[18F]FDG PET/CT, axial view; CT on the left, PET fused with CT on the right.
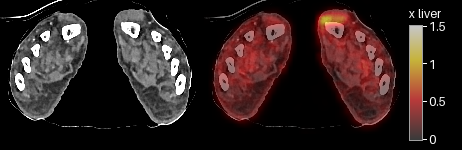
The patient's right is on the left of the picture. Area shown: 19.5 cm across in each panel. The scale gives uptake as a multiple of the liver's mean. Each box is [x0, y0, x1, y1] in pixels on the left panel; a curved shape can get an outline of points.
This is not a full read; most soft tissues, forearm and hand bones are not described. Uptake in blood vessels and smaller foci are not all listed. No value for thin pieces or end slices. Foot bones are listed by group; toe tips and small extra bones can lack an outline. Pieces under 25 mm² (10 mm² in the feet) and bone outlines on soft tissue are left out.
The slice passes through the ankles or feet.
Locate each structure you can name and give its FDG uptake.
| Structure | Location | Uptake |
|---|---|---|
| left metatarsal bones | outline 153,30 161,35 162,42 169,45 172,54 178,59 178,69 186,76 186,84 181,94 176,92 176,78 171,74 171,62 165,57 162,44 151,35 and [121, 21, 139, 37] | - |
| right metatarsal bones | [62, 22, 80, 38] and [15, 71, 24, 89] and [22, 56, 30, 72] and [31, 42, 40, 55] and [41, 30, 49, 40] | mean uptake 0.2 times the liver's |
There is a focus of increased uptake in the left ankle or foot, next to the left metatarsal bones (peak uptake 1.1 times the liver's mean), at [117, 16, 135, 24]. A blood vessel, other physiologic uptake, inflammation or a lesion can look like this.